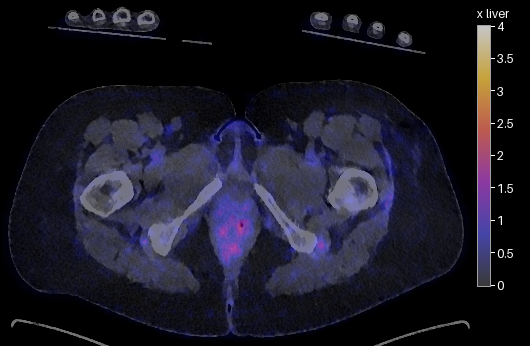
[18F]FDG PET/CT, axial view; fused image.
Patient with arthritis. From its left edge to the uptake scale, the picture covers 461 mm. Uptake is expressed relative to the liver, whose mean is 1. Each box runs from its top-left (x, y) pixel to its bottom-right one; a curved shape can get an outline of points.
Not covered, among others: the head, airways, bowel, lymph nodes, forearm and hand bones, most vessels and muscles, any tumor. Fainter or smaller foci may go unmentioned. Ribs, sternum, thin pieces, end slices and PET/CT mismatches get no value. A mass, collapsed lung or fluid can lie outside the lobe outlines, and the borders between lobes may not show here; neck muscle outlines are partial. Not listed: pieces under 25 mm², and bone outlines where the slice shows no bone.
Pelvis.
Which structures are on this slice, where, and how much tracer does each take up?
[{"structure": "left gluteus maximus", "location": "(270, 217) to (385, 294)", "uptake": "mean uptake 0.2 times the liver's"}, {"structure": "right gluteus maximus", "location": "(78, 217) to (196, 290)", "uptake": "mean uptake 0.2 times the liver's"}, {"structure": "right iliopsoas", "location": "(127, 166) to (136, 174)"}, {"structure": "left inferior pubic (ischiopubic) ramus and ischium", "location": "outline (255, 185) (269, 191) (291, 224) (312, 234) (315, 244) (309, 253) (299, 252) (291, 246) (256, 192)", "uptake": "mean uptake 0.3 times the liver's"}, {"structure": "right inferior pubic (ischiopubic) ramus and ischium", "location": "outline (215, 179) (220, 181) (220, 186) (184, 220) (168, 252) (159, 255) (149, 238) (150, 227) (169, 224) (181, 216) (202, 188)", "uptake": "mean uptake 0.3 times the liver's"}, {"structure": "left femur", "location": "(330, 167) to (378, 210)", "uptake": "mean uptake 0.3 times the liver's"}, {"structure": "right femur", "location": "(81, 168) to (134, 216)", "uptake": "mean uptake 0.2 times the liver's"}]